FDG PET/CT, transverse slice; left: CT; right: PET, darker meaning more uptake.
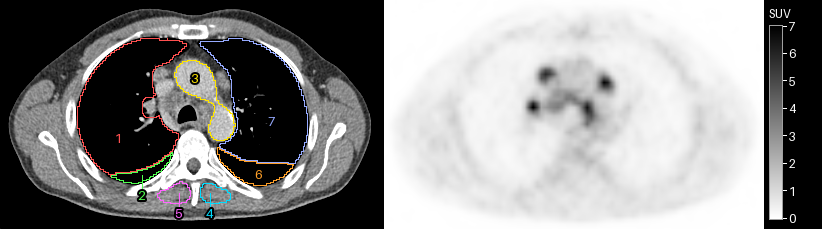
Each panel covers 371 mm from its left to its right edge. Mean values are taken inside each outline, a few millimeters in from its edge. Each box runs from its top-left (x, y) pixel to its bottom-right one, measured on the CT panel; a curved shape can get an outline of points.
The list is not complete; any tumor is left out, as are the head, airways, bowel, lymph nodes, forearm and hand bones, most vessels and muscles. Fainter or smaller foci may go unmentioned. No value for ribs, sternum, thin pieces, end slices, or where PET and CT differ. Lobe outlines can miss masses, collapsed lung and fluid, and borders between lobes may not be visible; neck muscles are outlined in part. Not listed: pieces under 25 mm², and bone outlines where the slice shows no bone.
Thoracic level.
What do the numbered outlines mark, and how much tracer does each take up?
1: right upper lobe, SUVmean 0.4
2: right lower lobe
3: aorta, SUVmean 1.5
4: left deep back muscles, SUVmean 0.7
5: right deep back muscles, SUVmean 0.8
6: left lower lobe, SUVmean 0.4
7: left upper lobe, SUVmean 0.4
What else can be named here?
Left scapula: outline (338, 123) (343, 124) (345, 130) (330, 143) (324, 168) (317, 178) (306, 187) (308, 181) (320, 171) (324, 162) (327, 139)
Right scapula: outline (44, 131) (55, 139) (64, 167) (87, 188) (92, 197) (65, 172) (55, 150) (39, 138)
Sternum: (178, 25) to (207, 39)
Vertebrae (parts of two levels): outline (189, 131) (199, 132) (205, 138) (207, 164) (223, 178) (223, 187) (210, 177) (180, 177) (167, 188) (161, 188) (161, 183) (180, 165) (178, 140) and (191, 183) to (199, 203); SUVmean 1.2
Right ribs: (82, 41) to (124, 83) and (66, 103) to (75, 135) and outline (175, 151) (178, 162) (157, 189) (128, 194) (134, 187) (158, 175) (168, 165) and (79, 152) to (102, 180)
Left ribs: (265, 44) to (303, 83) and (308, 116) to (316, 149) and outline (212, 150) (219, 162) (235, 178) (252, 187) (259, 196) (250, 196) (230, 187) (209, 162) and (282, 166) to (303, 188)
There is a focus of increased uptake in the chest, right of the midline, next to the right upper lobe (peak above SUV 7, the top of the scale), at (143, 100) to (156, 113). A focus of increased uptake lies in the chest, left of the midline, next to the aorta and the left upper lobe, at (216, 75) to (229, 91); peak SUV 6.9 in this picture. A focus of increased uptake lies in the chest, near the midline, next to the aorta, at (164, 94) to (209, 126); peak SUV 6.5 in this picture. A focus of increased uptake lies in the chest, right of the midline, next to the right upper lobe, at (155, 68) to (170, 83); peak SUV 5.8 in this picture.